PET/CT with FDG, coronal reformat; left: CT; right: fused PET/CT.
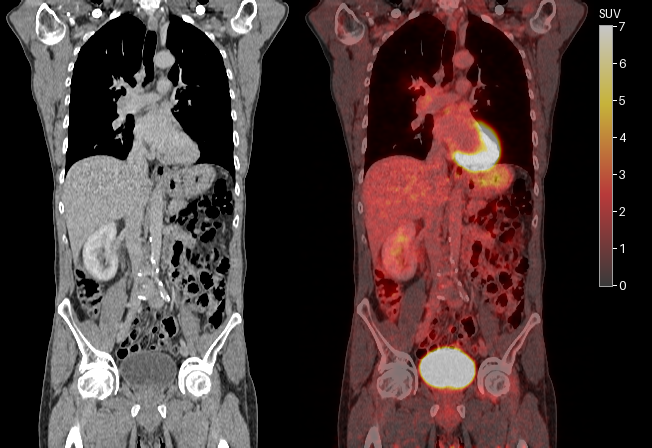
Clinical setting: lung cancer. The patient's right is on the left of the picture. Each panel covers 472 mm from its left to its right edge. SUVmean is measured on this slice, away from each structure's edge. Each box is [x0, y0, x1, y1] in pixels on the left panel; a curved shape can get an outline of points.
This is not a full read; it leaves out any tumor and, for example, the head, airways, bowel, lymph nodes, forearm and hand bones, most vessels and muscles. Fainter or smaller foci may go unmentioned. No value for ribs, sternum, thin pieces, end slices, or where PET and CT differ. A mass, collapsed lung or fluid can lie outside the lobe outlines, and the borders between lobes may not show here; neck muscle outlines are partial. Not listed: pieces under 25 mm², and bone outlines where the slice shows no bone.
The plane lies in the middle of the trunk.
Urinary bladder [121, 354, 175, 389]: peak over SUV 7, where the scale ends. Right kidney [82, 221, 117, 280]: SUVmean about 2.5, similar to the liver. Liver [64, 156, 132, 260] and [139, 178, 150, 203]: SUVmean about 2.2. Left lower lobe, [185, 114, 234, 177], SUVmean about 0.8, well below the liver. The right lower lobe is at [65, 112, 132, 171], SUVmean about 0.4, well below the liver. Left upper lobe, [166, 17, 229, 128], SUVmean about 0.4, well below the liver. Right upper lobe [70, 15, 144, 113]: SUVmean about 0.4, well below the liver. The pancreas is at [169, 199, 187, 215], SUVmean about 1.9, similar to the liver. Stomach, [164, 165, 214, 198], SUVmean about 3.1; in or next to it: peak over SUV 7, where the scale ends. Myocardium, outline 177,129 187,133 198,146 199,155 190,164 178,166 177,164 166,164 161,160 162,154 172,159 185,159 191,155 190,146 176,134, over SUV 7, where the scale ends. Left atrium, [135, 109, 175, 153], SUVmean about 2.1, similar to the liver. Right atrium [133, 139, 146, 155]: SUVmean about 1.5, below the liver. The left ventricle is at [164, 135, 190, 158], SUVmean about 3.9, above the liver. Aorta [149, 193, 163, 265] and [154, 52, 174, 66]: SUVmean about 1.8, below the liver. Left common iliac artery at [157, 279, 169, 301]. Left iliac artery at [180, 337, 184, 344]. Right iliac artery: [125, 304, 130, 321] and [118, 322, 123, 327]. Left iliac vein [147, 287, 163, 308] and [180, 345, 187, 355]: SUVmean about 1.5, below the liver. Right iliac vein [129, 291, 139, 314] and [117, 321, 128, 342]: SUVmean about 1.7, below the liver. Inferior vena cava, [125, 148, 147, 271] and [134, 276, 146, 280], SUVmean about 1.8, below the liver. The portal and splenic vein is at [168, 202, 172, 207]. Pulmonary artery outline 161,79 169,82 169,89 166,93 159,96 154,102 145,104 132,113 122,115 121,109 123,105 131,98 129,94 133,96 142,96 151,92 156,94 158,82: SUVmean about 1.7, below the liver. Left gluteus medius at [234, 341, 241, 365]. Right gluteus medius [51, 317, 66, 378]: SUVmean about 0.6. The left gluteus minimus is at [220, 332, 236, 372], SUVmean about 0.6. The right gluteus minimus is at [64, 324, 78, 378], SUVmean about 0.7. The left iliopsoas is at [181, 307, 227, 355] and [204, 382, 221, 415], SUVmean about 0.8. Right iliopsoas [73, 277, 126, 351] and [82, 403, 92, 415]: SUVmean about 0.8. Left ilium and acetabulum, outline 233,313 240,315 240,321 229,330 223,344 215,354 212,368 210,370 204,370 203,368 196,370 189,377 186,385 184,384 182,393 178,387 178,373 183,362 187,358 193,358 194,356 202,360 213,341 225,331 227,322, SUVmean about 0.9. Left pubic bone: [158, 405, 165, 417]. Right ilium and acetabulum, outline 64,298 69,300 71,318 80,330 81,335 85,337 92,347 98,351 106,352 113,360 117,371 116,393 114,384 106,374 81,370 82,352 68,322 58,312 58,306, SUVmean about 0.8. Right pubic bone at [131, 405, 139, 415]. Left clavicle at [196, 6, 204, 14]. The right clavicle is at [92, 9, 100, 18]. The left femur is at [186, 371, 210, 396] and [217, 439, 227, 447], SUVmean about 0.7. The right femur is at [77, 369, 112, 398] and [65, 422, 81, 447], SUVmean about 0.6. Left humerus, [231, 0, 256, 33], SUVmean about 0.6. Right humerus [35, 2, 64, 44]: SUVmean about 0.7. Right scapula: [69, 17, 72, 21]. Vertebrae (parts of two levels) [133, 0, 160, 8] and [145, 9, 153, 14]: SUVmean about 1.4. The right ribs are at [110, 11, 119, 18] and [82, 32, 93, 40] and [74, 47, 79, 55] and [68, 64, 73, 70] and [65, 79, 69, 85] and [65, 96, 69, 104] and [63, 116, 67, 126] and [63, 139, 67, 153] and [59, 171, 64, 181] and [59, 202, 63, 213] and [63, 234, 67, 241]. Left ribs at [182, 15, 193, 23] and [205, 32, 213, 40] and [220, 51, 224, 57] and [227, 69, 231, 78] and [229, 90, 233, 98] and [231, 111, 235, 119] and [233, 131, 238, 145] and [234, 156, 238, 170] and [235, 184, 238, 194] and [233, 216, 238, 226].